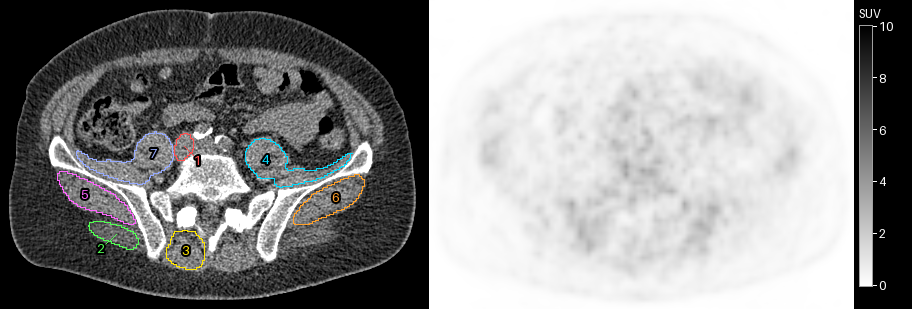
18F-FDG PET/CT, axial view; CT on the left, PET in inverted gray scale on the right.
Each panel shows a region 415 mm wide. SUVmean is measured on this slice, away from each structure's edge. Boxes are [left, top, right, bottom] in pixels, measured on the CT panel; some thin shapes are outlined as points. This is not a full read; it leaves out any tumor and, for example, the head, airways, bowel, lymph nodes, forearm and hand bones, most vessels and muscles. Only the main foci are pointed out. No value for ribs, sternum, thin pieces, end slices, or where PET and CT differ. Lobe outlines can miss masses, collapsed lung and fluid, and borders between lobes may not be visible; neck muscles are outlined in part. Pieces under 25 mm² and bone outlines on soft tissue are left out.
Pelvis.
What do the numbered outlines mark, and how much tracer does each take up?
1: right common iliac vein, mean SUV 2.0
2: right gluteus maximus, mean SUV 0.9
3: right paraspinal muscles, mean SUV 1.1
4: left iliopsoas muscle, mean SUV 1.0
5: right gluteus medius, mean SUV 0.9
6: left gluteus medius, mean SUV 0.9
7: right iliopsoas muscle, mean SUV 0.9
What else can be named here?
Left common iliac artery: [216, 134, 233, 150]
Right common iliac artery: [193, 124, 212, 138]
Left common iliac vein: [196, 139, 213, 150]
Left paraspinal muscles: [217, 236, 255, 270]; mean SUV 1.2
Left gluteus maximus: [288, 221, 336, 247]; mean SUV 0.8
Left iliac bone: outline 365,141 372,150 372,163 367,172 328,181 305,193 293,207 279,235 275,258 263,260 257,250 257,236 279,190 306,187 336,173; mean SUV 2.0
Right iliac bone: outline 57,134 73,157 89,170 119,184 144,188 145,200 164,233 165,243 158,257 148,257 142,230 121,193 84,173 51,163 49,144; mean SUV 1.9
Sacrum: outline 266,191 272,191 272,203 262,211 252,227 240,230 228,224 219,235 215,249 208,249 208,239 225,223 228,213 239,210 247,215 250,202 and [151, 191, 173, 221] and [177, 208, 193, 224] and [197, 228, 204, 235]; mean SUV 1.8
Vertebra: [168, 154, 249, 200]; mean SUV 2.1